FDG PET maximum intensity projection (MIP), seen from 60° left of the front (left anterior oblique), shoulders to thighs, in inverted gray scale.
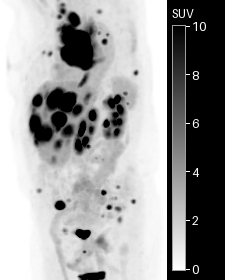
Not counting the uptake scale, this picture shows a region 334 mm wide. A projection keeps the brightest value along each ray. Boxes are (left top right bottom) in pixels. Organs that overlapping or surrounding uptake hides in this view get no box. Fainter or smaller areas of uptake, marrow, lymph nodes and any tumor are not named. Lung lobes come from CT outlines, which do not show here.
Spleen, (105 75 137 117), around SUV 2.5 as projected. Left kidney (95 90 129 144): peak above the display maximum of SUV 10. The right kidney is at (65 106 100 159), peak above the display maximum of SUV 10. Bladder, (68 224 95 241), peak above the display maximum of SUV 10.
Increased uptake in the region below the hip bones, near the midline covers (76 271 106 279) (peak above the display maximum of SUV 10). There is a focus of increased uptake over the right pelvic bone (peak above the display maximum of SUV 10), at (53 199 67 210). An area of increased uptake lies in the chest, right of the midline, covering (54 2 104 71); peak above the display maximum of SUV 10. There is a focus of increased uptake over the right pelvic bone (peak above the display maximum of SUV 10), at (100 189 107 195). Focal uptake over a left rib, at (103 120 110 128): peak above the display maximum of SUV 10. A focus of increased uptake lies over the left pelvic bone, at (106 204 112 210); peak above the display maximum of SUV 10.
Further increased uptake at (95 237 104 245) and (113 206 122 211) (highest among them: SUV up to 7.3 here) lies outside the named organs, though on this projection it may overlap them. There is also increased uptake at (28 104 63 151), (31 92 43 108), (71 103 84 117) and (82 91 92 106) on this projection (highest among them: peak above the display maximum of SUV 10).